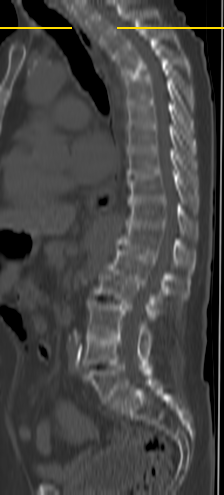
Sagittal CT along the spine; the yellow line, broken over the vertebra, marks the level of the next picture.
The slice is at T2.
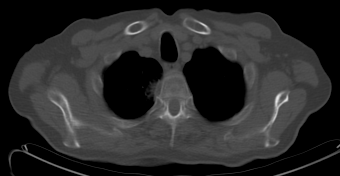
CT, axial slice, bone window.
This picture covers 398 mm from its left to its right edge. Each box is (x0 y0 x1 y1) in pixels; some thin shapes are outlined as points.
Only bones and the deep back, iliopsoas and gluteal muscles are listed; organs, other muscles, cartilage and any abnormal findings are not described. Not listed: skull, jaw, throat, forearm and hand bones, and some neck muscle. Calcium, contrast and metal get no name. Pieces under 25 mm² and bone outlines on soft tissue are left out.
| Structure | Location |
|---|---|
| T2 vertebra | (160 76 188 97) |
| part of T3 | outline 181,100 194,116 184,118 175,124 171,144 173,130 171,124 164,118 153,119 152,115 163,106 162,101 167,101 168,112 175,116 180,110 |
| left 1st rib | (219 47 237 58) |
| left 2nd rib | (244 66 254 86) |
| left 3rd rib | (228 105 250 124) |
| right 1st rib | (105 51 120 61) |
| right 2nd rib | (93 77 102 93) |
| right 3rd rib | (116 120 138 127) |
| left clavicle | (184 19 211 34) |
| right clavicle | (124 21 147 34) |
| left scapula | outline 283,90 288,90 288,99 280,106 270,130 277,143 266,146 265,136 261,132 249,132 261,128 269,120 274,97 |
| right scapula | outline 54,87 65,95 78,118 108,133 82,126 75,132 79,146 66,145 64,142 68,133 62,112 47,94 |
| left deep back muscles | (177 120 200 140) |
| right deep back muscles | (146 120 169 140) |